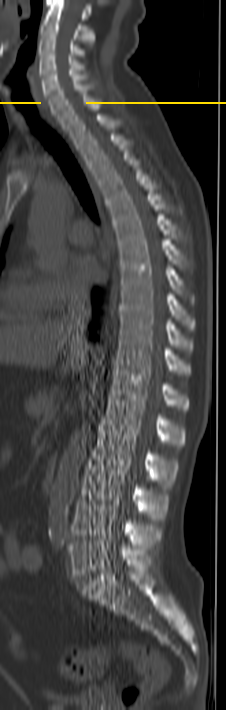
The yellow line on this side view shows where the following axial slice lies.
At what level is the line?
The line crosses the C6 vertebral body.
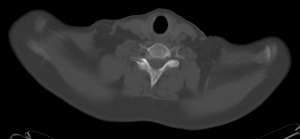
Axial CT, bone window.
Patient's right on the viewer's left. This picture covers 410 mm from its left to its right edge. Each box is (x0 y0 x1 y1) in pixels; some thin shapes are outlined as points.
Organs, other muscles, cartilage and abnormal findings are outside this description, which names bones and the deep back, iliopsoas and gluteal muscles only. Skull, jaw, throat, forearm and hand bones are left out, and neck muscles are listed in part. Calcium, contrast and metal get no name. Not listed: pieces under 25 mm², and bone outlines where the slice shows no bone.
Labeled structures:
- C6 vertebra: (140 43 183 58)
- Part of C7: outline 131,57 145,59 155,70 170,60 176,60 178,64 168,66 151,85 149,73 139,68
- Left clavicle: (265 48 269 57)
- Left deep back muscles (part): (158 74 181 95)
- Right deep back muscles (part): (126 69 146 92)